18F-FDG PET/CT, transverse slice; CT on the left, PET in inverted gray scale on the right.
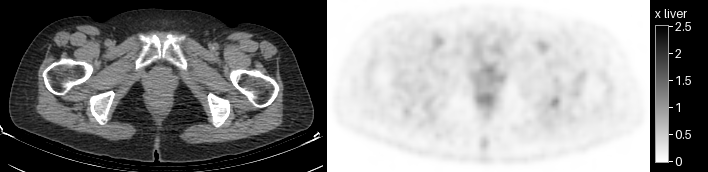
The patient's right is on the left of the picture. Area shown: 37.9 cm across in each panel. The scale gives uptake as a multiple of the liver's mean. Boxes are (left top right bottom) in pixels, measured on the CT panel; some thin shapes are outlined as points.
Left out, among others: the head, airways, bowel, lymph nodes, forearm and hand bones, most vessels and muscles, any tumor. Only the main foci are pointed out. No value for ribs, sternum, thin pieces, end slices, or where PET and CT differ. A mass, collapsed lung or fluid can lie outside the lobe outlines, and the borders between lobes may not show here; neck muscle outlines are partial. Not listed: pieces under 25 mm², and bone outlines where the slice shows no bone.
Pelvis.
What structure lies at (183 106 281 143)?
Left gluteus maximus, mean uptake 0.2 times the liver's.
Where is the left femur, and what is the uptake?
At (231 69 278 107); mean uptake 0.3 times the liver's.
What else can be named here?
Left ischium: (208 94 229 126); mean uptake 0.5 times the liver's
Left iliopsoas: (224 45 248 64); mean uptake 0.3 times the liver's
Left pubic bone: (163 35 186 69); mean uptake 0.6 times the liver's
Right gluteus maximus: outline 42,92 87,121 99,125 126,125 133,132 126,138 110,139 54,122 43,116 39,110 38,99; mean uptake 0.2 times the liver's
Right pubic bone: (136 36 160 68); mean uptake 0.6 times the liver's
Right iliopsoas: (78 41 99 58); mean uptake 0.3 times the liver's
Right femur: (43 59 92 94); mean uptake 0.2 times the liver's
Right ischium: (90 91 113 124); mean uptake 0.5 times the liver's